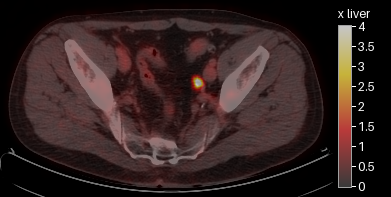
18F-FDG PET/CT, axial slice; PET fused with CT.
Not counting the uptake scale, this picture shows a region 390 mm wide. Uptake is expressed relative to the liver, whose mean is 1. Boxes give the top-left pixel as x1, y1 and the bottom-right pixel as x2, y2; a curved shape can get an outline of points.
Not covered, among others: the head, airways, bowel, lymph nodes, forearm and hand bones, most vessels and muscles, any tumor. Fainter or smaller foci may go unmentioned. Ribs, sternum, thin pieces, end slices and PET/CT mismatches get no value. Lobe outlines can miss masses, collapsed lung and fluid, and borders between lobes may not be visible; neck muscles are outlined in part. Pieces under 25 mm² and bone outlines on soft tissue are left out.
Pelvis.
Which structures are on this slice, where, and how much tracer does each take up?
Left iliac artery at x1=208 y1=58 x2=215 y2=65. The right iliac artery is at x1=115 y1=48 x2=122 y2=56. Left iliac vein at x1=203 y1=65 x2=215 y2=81. Right iliac vein at x1=118 y1=55 x2=129 y2=72. The left gluteus maximus is at x1=198 y1=116 x2=300 y2=167, mean uptake 0.2 times the liver's. The right gluteus maximus is at outline 30,107 58,115 113,141 129,158 130,164 122,166 92,152 47,140 33,126 28,112, mean uptake 0.2 times the liver's. The left gluteus medius is at x1=239 y1=54 x2=303 y2=123, mean uptake 0.2 times the liver's. The right gluteus medius is at x1=27 y1=47 x2=92 y2=120, mean uptake 0.3 times the liver's. Left gluteus minimus outline 278,51 285,51 287,55 274,79 256,98 245,102 272,56: mean uptake 0.2 times the liver's. The right gluteus minimus is at outline 51,41 61,47 65,61 85,91 88,101 73,93 57,73 48,47, mean uptake 0.3 times the liver's. Left iliopsoas x1=216 y1=31 x2=272 y2=76: mean uptake 0.2 times the liver's. Right iliopsoas, x1=62 y1=26 x2=115 y2=74, mean uptake 0.3 times the liver's. Left ilium, x1=220 y1=47 x2=268 y2=111, mean uptake 0.3 times the liver's. The right ilium is at outline 69,39 75,42 108,80 114,102 113,112 120,124 119,137 111,130 107,114 92,100 75,75 65,50 65,42, mean uptake 0.5 times the liver's. Sacrum, x1=123 y1=128 x2=205 y2=164, mean uptake 0.2 times the liver's.
There is also increased uptake at x1=193 y1=77 x2=202 y2=88 (peak over 4 x liver, where the scale ends), outside the named organs.